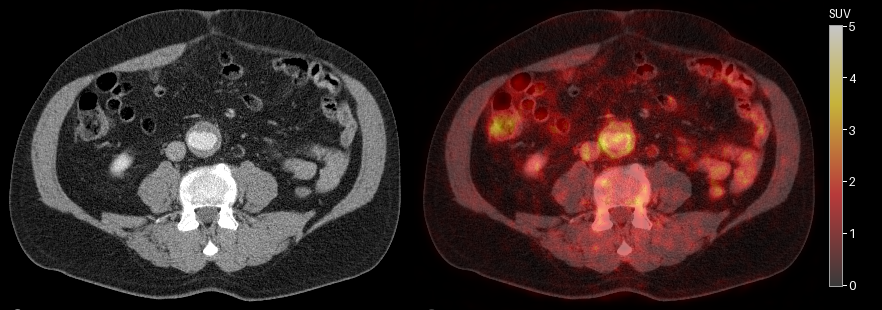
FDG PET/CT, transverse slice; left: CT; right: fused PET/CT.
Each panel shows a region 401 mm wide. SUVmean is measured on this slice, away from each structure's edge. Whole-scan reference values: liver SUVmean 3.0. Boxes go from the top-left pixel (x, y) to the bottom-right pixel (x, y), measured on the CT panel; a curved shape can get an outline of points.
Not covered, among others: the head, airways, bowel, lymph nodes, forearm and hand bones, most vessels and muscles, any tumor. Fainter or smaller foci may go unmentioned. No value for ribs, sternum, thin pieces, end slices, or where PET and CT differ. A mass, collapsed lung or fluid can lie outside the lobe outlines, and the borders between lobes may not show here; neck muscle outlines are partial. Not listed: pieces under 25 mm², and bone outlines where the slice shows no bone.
Abdominal level.
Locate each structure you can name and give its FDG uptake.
On this slice:
Right kidney: (111, 153) to (132, 175)
Aorta: (188, 122) to (219, 155); SUVmean 2.5, below the liver
Inferior vena cava: (165, 142) to (186, 159); SUVmean 2.2, below the liver
Left deep back muscles: (217, 223) to (282, 269); SUVmean 1.0
Right deep back muscles: (130, 225) to (202, 269); SUVmean 1.1
Left psoas: (236, 163) to (275, 209); SUVmean 0.8
Right psoas: (140, 163) to (178, 210); SUVmean 0.9
Vertebrae (parts of two levels): (177, 168) to (238, 229) and (219, 219) to (230, 227) and (183, 220) to (198, 230) and (203, 242) to (216, 253); SUVmean 2.2